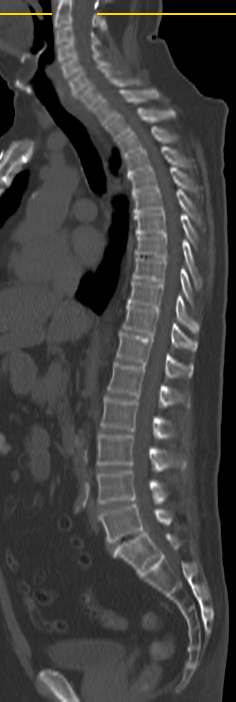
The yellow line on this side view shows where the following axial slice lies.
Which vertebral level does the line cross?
The line crosses the C2 vertebral body.
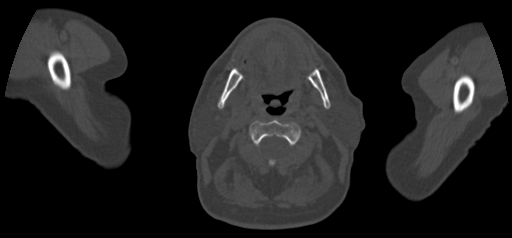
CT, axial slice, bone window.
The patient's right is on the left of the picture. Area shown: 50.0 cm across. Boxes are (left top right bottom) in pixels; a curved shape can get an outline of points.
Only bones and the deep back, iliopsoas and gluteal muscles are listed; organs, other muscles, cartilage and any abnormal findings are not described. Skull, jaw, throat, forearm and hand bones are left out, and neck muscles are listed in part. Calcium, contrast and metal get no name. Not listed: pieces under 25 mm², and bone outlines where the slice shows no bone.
[{"structure": "C2", "location": "(249 120 300 144)"}, {"structure": "left humerus", "location": "(453 74 474 113)"}, {"structure": "right humerus", "location": "(48 51 70 90)"}]